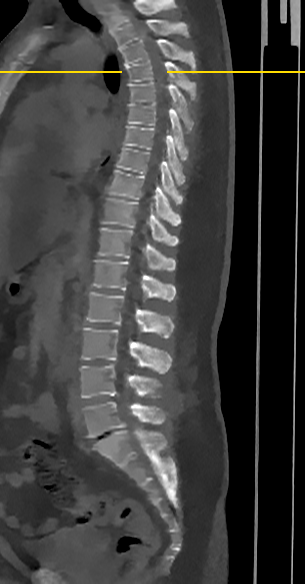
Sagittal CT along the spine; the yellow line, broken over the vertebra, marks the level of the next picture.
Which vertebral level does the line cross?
The line runs through the body of T5.
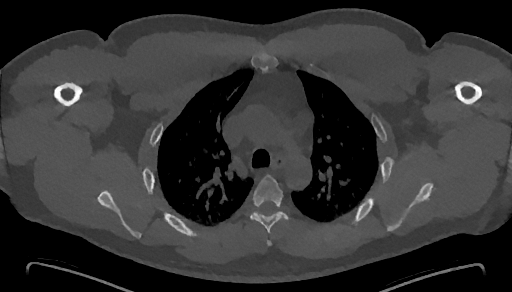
CT, axial slice, bone window.
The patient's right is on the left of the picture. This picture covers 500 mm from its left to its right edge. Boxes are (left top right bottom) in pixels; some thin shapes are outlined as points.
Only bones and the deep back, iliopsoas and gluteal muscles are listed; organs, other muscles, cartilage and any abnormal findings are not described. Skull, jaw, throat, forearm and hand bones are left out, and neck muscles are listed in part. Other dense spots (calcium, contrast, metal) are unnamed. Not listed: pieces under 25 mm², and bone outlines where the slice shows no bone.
On this slice:
- T5: (252 176 283 206) and (250 213 286 232)
- Left rib 3: (371 114 387 142)
- Left rib 4: (381 157 391 182)
- Left rib 5: (354 199 371 222)
- Right rib 3: (151 123 162 145)
- Right rib 4: (143 168 154 193)
- Right rib 5: (164 214 196 235)
- Sternum: (246 54 278 70)
- Left humerus: (456 79 483 104)
- Right humerus: (53 81 80 106)
- Left scapula: outline 425,184 433,187 430,197 426,201 416,204 397,229 388,229 401,220
- Right scapula: outline 103,191 111,196 126,226 139,236 133,236 123,226 119,216 111,210 104,209 98,203 98,196
- Left paraspinal muscles: (274 222 308 247)
- Right paraspinal muscles: (228 223 265 249)